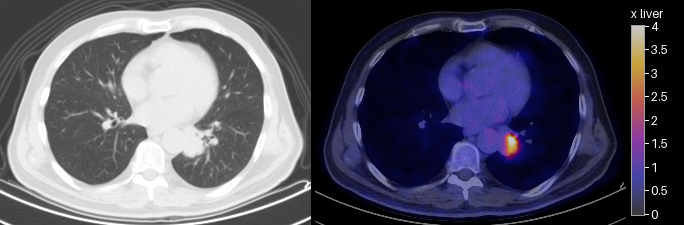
FDG PET/CT, transverse slice (lung window); CT on the left, PET fused with CT on the right.
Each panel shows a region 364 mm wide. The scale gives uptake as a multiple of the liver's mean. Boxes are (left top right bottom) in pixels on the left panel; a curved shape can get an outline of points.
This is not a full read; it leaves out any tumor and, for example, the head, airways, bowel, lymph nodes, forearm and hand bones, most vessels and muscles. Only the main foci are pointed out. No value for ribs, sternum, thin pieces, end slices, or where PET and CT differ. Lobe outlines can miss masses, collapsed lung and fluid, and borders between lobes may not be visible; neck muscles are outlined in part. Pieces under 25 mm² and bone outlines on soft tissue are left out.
Chest.
[{"structure": "left lower lobe", "location": "(171 109 263 188)", "uptake": "mean uptake 0.3 times the liver's"}, {"structure": "right lower lobe", "location": "(43 91 146 185)", "uptake": "mean uptake 0.3 times the liver's"}, {"structure": "right middle lobe", "location": "(50 33 163 106)", "uptake": "mean uptake 0.2 times the liver's"}, {"structure": "left upper lobe", "location": "(170 29 263 115)", "uptake": "mean uptake 0.2 times the liver's"}, {"structure": "myocardium", "location": "(178 62 215 104)", "uptake": "mean uptake 0.7 times the liver's"}, {"structure": "left atrium", "location": "(137 93 192 127)", "uptake": "mean uptake 0.8 times the liver's"}, {"structure": "right atrium", "location": "(123 57 146 99)", "uptake": "mean uptake 0.8 times the liver's"}, {"structure": "left ventricle", "location": "(175 79 183 90)"}, {"structure": "right ventricle", "location": "(152 44 196 72)", "uptake": "mean uptake 0.7 times the liver's"}, {"structure": "aorta", "location": "(162 129 185 153) and (150 70 170 94)", "uptake": "mean uptake 0.9 times the liver's"}, {"structure": "left deep back muscles", "location": "(155 189 191 204)", "uptake": "mean uptake 0.3 times the liver's"}, {"structure": "right deep back muscles", "location": "(110 186 146 203)", "uptake": "mean uptake 0.4 times the liver's"}, {"structure": "sternum", "location": "(143 21 170 31)"}, {"structure": "vertebrae (parts of two levels)", "location": "(137 143 163 172) and (133 176 167 189) and (148 190 151 198)", "uptake": "mean uptake 0.8 times the liver's"}, {"structure": "right ribs", "location": "(55 51 68 66) and (41 88 48 105) and (38 123 45 144) and (53 163 78 189) and (111 173 134 188)"}, {"structure": "left ribs", "location": "(250 52 263 71) and (264 96 270 117) and (254 134 265 160) and outline 238,177 239,179 236,184 227,192 217,196 207,195"}]
There is a focus of increased uptake in the chest, left of the midline, next to the left lower lobe (peak above 4 times the liver's mean, the top of the scale), at (188 132 206 158).